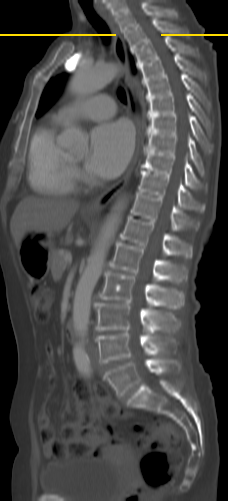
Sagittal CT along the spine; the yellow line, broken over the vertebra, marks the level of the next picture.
The line runs through the body of T2.
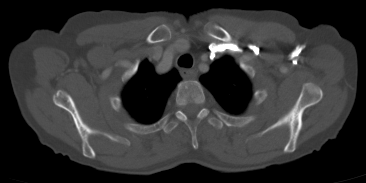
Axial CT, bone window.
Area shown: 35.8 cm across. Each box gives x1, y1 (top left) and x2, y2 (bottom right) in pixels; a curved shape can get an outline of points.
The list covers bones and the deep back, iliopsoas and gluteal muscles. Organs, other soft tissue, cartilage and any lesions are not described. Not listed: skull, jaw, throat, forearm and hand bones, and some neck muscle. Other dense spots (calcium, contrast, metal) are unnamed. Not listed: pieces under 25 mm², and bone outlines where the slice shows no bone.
T2 vertebra: x1=176 y1=80 x2=204 y2=104 and x1=188 y1=125 x2=197 y2=147. The part of T3 is at x1=208 y1=117 x2=221 y2=127 and x1=164 y1=120 x2=177 y2=132 and x1=176 y1=111 x2=186 y2=118 and x1=198 y1=108 x2=207 y2=116. The left 1st rib is at x1=240 y1=61 x2=254 y2=76. Left 2nd rib at x1=255 y1=90 x2=266 y2=104. Left 3rd rib at x1=217 y1=113 x2=254 y2=126. Right 1st rib: x1=122 y1=60 x2=138 y2=81. Right 2nd rib at x1=110 y1=97 x2=120 y2=110. The right 3rd rib is at x1=125 y1=117 x2=166 y2=133. Left clavicle: x1=208 y1=26 x2=233 y2=44. Right clavicle at x1=145 y1=25 x2=170 y2=43. Left scapula at outline 309,86 319,92 321,89 322,97 303,111 296,146 292,151 285,151 289,129 284,125 271,127 296,99 302,102 310,100. Right scapula: outline 59,89 71,95 91,126 123,137 129,145 112,141 102,134 92,134 88,142 94,155 86,156 71,115 53,102 53,94. Left deep back muscles at x1=198 y1=124 x2=221 y2=144. Right deep back muscles at x1=162 y1=125 x2=189 y2=147.